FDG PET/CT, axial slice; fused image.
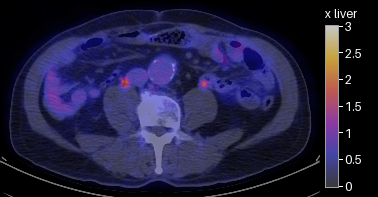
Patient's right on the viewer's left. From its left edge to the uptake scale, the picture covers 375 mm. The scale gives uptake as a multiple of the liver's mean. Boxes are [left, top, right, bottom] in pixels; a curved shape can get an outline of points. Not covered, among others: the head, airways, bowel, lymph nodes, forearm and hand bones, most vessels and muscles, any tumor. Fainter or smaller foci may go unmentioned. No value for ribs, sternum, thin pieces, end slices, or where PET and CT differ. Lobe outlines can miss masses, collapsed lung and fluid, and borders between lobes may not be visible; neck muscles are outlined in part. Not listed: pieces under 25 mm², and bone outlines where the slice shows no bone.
The slice passes through the abdomen.
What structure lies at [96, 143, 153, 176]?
Right deep back muscles, mean uptake 0.2 times the liver's.
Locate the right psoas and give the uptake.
At [104, 86, 136, 130]; mean uptake 0.3 times the liver's.
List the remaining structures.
Left psoas: [184, 88, 214, 128]; mean uptake 0.2 times the liver's
Vertebra: [140, 95, 179, 127] and outline 148,135 157,138 168,135 170,138 161,146 160,173 155,171 157,167 155,147 152,142 145,138; mean uptake 0.5 times the liver's
Aorta: [148, 58, 174, 85]; mean uptake 0.7 times the liver's
Left deep back muscles: [164, 143, 217, 175]; mean uptake 0.2 times the liver's
Inferior vena cava: [125, 68, 147, 85]; mean uptake 0.7 times the liver's